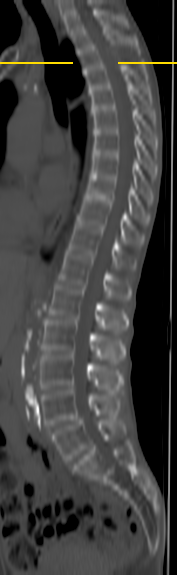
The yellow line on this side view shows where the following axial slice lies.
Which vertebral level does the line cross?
The slice is at T3.
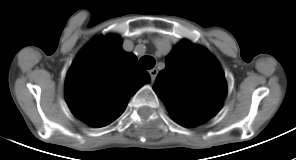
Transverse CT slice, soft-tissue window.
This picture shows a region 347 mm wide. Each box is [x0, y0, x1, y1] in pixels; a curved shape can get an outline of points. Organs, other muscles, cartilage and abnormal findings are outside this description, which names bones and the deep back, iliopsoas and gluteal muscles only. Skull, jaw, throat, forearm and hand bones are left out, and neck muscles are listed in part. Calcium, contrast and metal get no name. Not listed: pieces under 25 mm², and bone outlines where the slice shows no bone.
Labeled structures:
T3 vertebra: [132, 85, 158, 107]
Part of T4: [118, 110, 139, 130] and [149, 113, 157, 119]
Left 2nd rib: [225, 70, 232, 93]
Left 3rd rib: [212, 109, 225, 123]
Left 4th rib: outline 159,107 161,107 163,114 171,122 188,131 195,131 195,133 187,134 171,130 160,116
Right 2nd rib: [61, 63, 68, 80]
Right 3rd rib: [62, 104, 71, 118]
Right 4th rib: outline 129,104 131,104 130,113 114,129 97,135 91,134 99,128 112,124 126,111
Sternum: [125, 16, 178, 34]
Left scapula: outline 260,87 266,87 268,92 258,103 257,114 251,126 252,134 243,137 242,129 235,126 221,133 208,135 242,119 249,111 253,92
Right scapula: outline 29,83 40,88 39,103 44,114 71,133 79,135 79,138 57,128 47,137 39,133 43,122 36,99 28,88
Left deep back muscles: [146, 124, 167, 140]
Right deep back muscles: [120, 124, 139, 139]